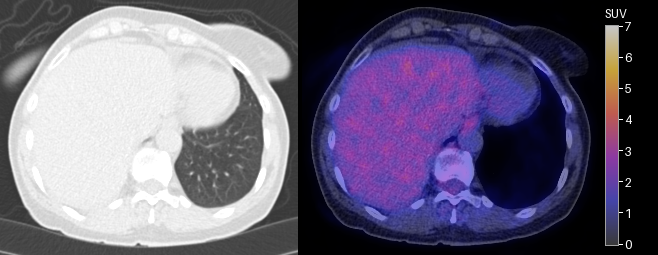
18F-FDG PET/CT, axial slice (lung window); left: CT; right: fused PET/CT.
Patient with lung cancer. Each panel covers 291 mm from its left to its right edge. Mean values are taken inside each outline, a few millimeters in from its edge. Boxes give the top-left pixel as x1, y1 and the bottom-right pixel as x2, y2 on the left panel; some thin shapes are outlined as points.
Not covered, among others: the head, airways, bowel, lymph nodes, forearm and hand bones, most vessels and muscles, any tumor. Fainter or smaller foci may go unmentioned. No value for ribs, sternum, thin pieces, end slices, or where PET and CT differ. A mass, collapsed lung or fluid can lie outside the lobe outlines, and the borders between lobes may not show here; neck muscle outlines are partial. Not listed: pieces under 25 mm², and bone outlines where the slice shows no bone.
Level of the lung bases and upper abdomen.
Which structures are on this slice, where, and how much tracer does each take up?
Liver x1=34 y1=39 x2=174 y2=208: SUVmean 2.3. The left lower lobe is at x1=174 y1=108 x2=264 y2=208, SUVmean 0.4. Left upper lobe: x1=234 y1=68 x2=262 y2=112. Myocardium at x1=186 y1=70 x2=234 y2=124. Left ventricle x1=203 y1=76 x2=230 y2=107: SUVmean 1.3. The right ventricle is at x1=180 y1=62 x2=213 y2=92, SUVmean 1.4. Aorta, x1=155 y1=128 x2=181 y2=151, SUVmean 1.4. Left deep back muscles, x1=157 y1=204 x2=208 y2=229, SUVmean 1.1. Right deep back muscles x1=95 y1=204 x2=147 y2=229: SUVmean 1.0. Vertebrae (parts of three levels) at x1=138 y1=150 x2=148 y2=154 and x1=134 y1=152 x2=171 y2=184 and x1=132 y1=192 x2=177 y2=206 and x1=149 y1=210 x2=153 y2=221. Right ribs at x1=51 y1=48 x2=68 y2=66 and x1=28 y1=95 x2=36 y2=109 and x1=26 y1=130 x2=31 y2=147 and x1=32 y1=167 x2=44 y2=191 and x1=109 y1=200 x2=121 y2=208 and x1=63 y1=205 x2=82 y2=218. Left ribs at x1=228 y1=56 x2=248 y2=74 and x1=260 y1=96 x2=268 y2=111 and x1=265 y1=128 x2=268 y2=146 and x1=257 y1=167 x2=265 y2=189 and x1=178 y1=196 x2=190 y2=206 and x1=215 y1=207 x2=233 y2=217.